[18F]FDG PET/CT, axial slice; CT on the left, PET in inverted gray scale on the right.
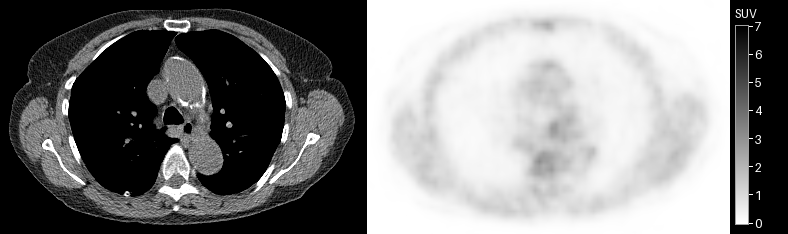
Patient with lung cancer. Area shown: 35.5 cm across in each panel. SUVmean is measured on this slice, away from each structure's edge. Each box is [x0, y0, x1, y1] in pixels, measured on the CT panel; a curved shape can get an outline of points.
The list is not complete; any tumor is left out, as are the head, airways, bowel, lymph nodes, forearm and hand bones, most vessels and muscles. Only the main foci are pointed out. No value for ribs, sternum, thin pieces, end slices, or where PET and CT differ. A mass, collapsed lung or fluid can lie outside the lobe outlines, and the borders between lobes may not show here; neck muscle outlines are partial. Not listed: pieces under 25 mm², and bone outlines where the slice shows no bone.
Thoracic level.
Left upper lobe [175, 31, 285, 194]: SUVmean 0.4. The right upper lobe is at [69, 31, 174, 194], SUVmean 0.3. Aorta [166, 58, 203, 107] and [189, 134, 222, 174]: SUVmean 1.4. Left deep back muscles [181, 195, 208, 210]: SUVmean 0.9. Right deep back muscles, [144, 195, 171, 210], SUVmean 1.1. The left scapula is at [270, 133, 318, 182]. Right scapula: [42, 139, 83, 183]. Sternum: [164, 20, 189, 32]. Vertebra, [163, 146, 189, 179] and [158, 183, 205, 199], SUVmean 2.5. Right ribs: [93, 37, 120, 59] and [66, 77, 75, 88] and [63, 100, 68, 114] and [69, 137, 80, 162]. Left ribs: [261, 54, 279, 74] and [284, 92, 291, 107] and [281, 125, 288, 142] and [253, 165, 272, 191].